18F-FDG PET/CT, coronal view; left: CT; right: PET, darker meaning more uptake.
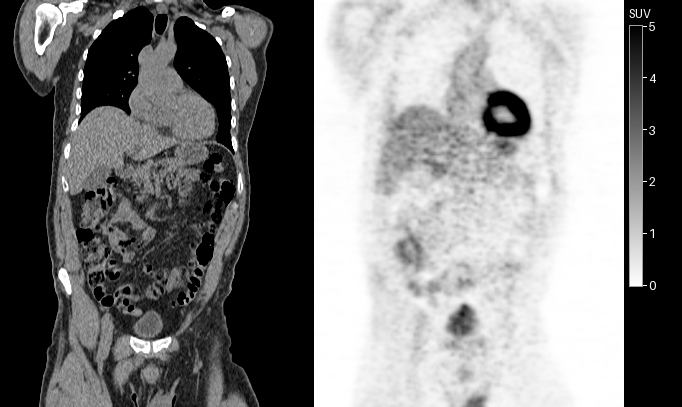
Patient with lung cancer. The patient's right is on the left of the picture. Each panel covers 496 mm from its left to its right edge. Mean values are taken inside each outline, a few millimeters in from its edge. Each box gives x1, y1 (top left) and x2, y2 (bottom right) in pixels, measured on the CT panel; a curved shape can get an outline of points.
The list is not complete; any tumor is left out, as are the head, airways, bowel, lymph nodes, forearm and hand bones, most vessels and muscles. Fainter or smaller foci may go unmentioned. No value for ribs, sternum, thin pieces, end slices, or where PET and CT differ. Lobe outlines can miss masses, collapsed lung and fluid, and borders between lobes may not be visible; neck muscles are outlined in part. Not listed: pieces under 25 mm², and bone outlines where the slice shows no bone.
The plane lies in the middle of the trunk.
Outlined structures:
Bladder: x1=134 y1=313 x2=161 y2=337; SUV up to 4.7 here
Gallbladder: x1=84 y1=165 x2=111 y2=190; mean SUV 0.9
Liver: x1=67 y1=107 x2=179 y2=194; mean SUV 2.0
Middle lobe of the right lung: x1=81 y1=79 x2=135 y2=117; mean SUV 0.4
Upper lobe of the left lung: x1=173 y1=17 x2=231 y2=149; mean SUV 0.3
Upper lobe of the right lung: x1=84 y1=8 x2=152 y2=82; mean SUV 0.3
Pancreas: x1=131 y1=161 x2=152 y2=185 and x1=159 y1=158 x2=183 y2=172 and x1=139 y1=189 x2=146 y2=200; mean SUV 1.5
Stomach with its contents: x1=175 y1=143 x2=207 y2=164; mean SUV 2.1
Heart muscle: outline 178,92 195,92 210,101 215,114 215,128 208,138 203,138 202,140 181,138 169,127 166,109 172,111 178,127 186,133 203,133 208,127 209,114 206,105 194,97 184,98 178,102 175,98; above the display maximum of SUV 5
Right atrium: x1=128 y1=84 x2=161 y2=127; mean SUV 1.6
Left ventricle: x1=166 y1=98 x2=208 y2=132; above the display maximum of SUV 5
Right ventricle: x1=159 y1=109 x2=167 y2=125
Aorta: x1=139 y1=45 x2=175 y2=104; mean SUV 1.5
Right external iliac or femoral artery: x1=98 y1=313 x2=108 y2=355
Right external iliac or femoral vein: x1=103 y1=321 x2=113 y2=348; mean SUV 0.9
IVC: x1=143 y1=126 x2=154 y2=130
Portal or splenic vein: x1=159 y1=171 x2=165 y2=175 and x1=126 y1=150 x2=132 y2=155
Pulmonary artery: x1=162 y1=68 x2=181 y2=89; mean SUV 1.4
Right iliopsoas muscle: x1=73 y1=289 x2=99 y2=348; mean SUV 0.6
Left pubic bone near the pubic tubercle: x1=153 y1=338 x2=170 y2=352; mean SUV 1.5
Right pubis: x1=131 y1=336 x2=149 y2=352; mean SUV 1.7
Right iliac bone: x1=58 y1=268 x2=70 y2=293; mean SUV 1.1
Left clavicle: x1=222 y1=8 x2=233 y2=16; mean SUV 0.7
Right clavicle: x1=81 y1=0 x2=86 y2=1
Right humerus: x1=34 y1=2 x2=61 y2=53; mean SUV 0.5
Right scapula: x1=58 y1=0 x2=82 y2=25; mean SUV 1.1
Vertebra: x1=154 y1=0 x2=161 y2=1
Right ribs: x1=112 y1=11 x2=122 y2=18 and x1=94 y1=30 x2=99 y2=38 and x1=84 y1=51 x2=87 y2=59 and x1=79 y1=69 x2=83 y2=80 and x1=77 y1=88 x2=81 y2=98 and x1=76 y1=105 x2=80 y2=113 and x1=71 y1=120 x2=76 y2=130 and x1=65 y1=144 x2=69 y2=157 and x1=62 y1=176 x2=67 y2=190
Left ribs: x1=194 y1=23 x2=205 y2=29 and x1=216 y1=38 x2=221 y2=44 and x1=225 y1=56 x2=230 y2=67 and x1=230 y1=77 x2=233 y2=87 and x1=231 y1=99 x2=234 y2=110 and x1=231 y1=118 x2=235 y2=127 and x1=231 y1=137 x2=236 y2=149 and x1=239 y1=173 x2=241 y2=192
Increased uptake in or close to the bladder lies at x1=146 y1=311 x2=150 y2=316; SUV up to 4.7 here.